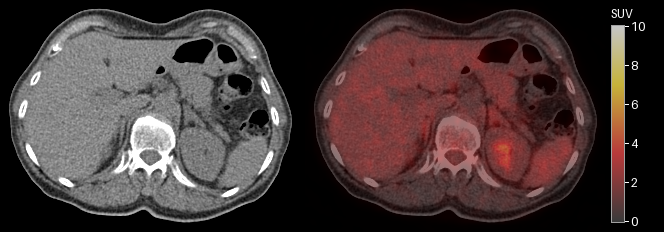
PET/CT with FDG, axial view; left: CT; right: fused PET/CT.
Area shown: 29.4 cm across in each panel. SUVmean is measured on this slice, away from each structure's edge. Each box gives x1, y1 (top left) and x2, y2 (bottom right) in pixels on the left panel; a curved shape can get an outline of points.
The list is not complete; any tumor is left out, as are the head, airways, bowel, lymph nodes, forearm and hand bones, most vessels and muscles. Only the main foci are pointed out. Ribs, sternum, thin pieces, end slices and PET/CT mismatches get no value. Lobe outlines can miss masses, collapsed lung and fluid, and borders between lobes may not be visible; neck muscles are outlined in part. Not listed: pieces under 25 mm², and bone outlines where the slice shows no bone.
Abdomen.
Left adrenal gland at x1=184 y1=105 x2=202 y2=124. Right adrenal gland at x1=115 y1=118 x2=126 y2=140. Left kidney, x1=181 y1=127 x2=225 y2=180, SUVmean about 2.4, above the liver. The liver is at x1=26 y1=31 x2=182 y2=178, SUVmean about 1.8. Pancreas, x1=177 y1=73 x2=211 y2=115 and x1=213 y1=124 x2=229 y2=140, SUVmean about 1.9, similar to the liver. Spleen x1=220 y1=138 x2=266 y2=186: SUVmean about 2.2, above the liver. The stomach is at x1=160 y1=36 x2=240 y2=75, SUVmean about 0.9, below the liver. Aorta, x1=153 y1=94 x2=179 y2=117, SUVmean about 1.2, below the liver. The inferior vena cava is at x1=121 y1=99 x2=145 y2=115. Portal and splenic vein at x1=97 y1=90 x2=119 y2=98. Left deep back muscles x1=153 y1=174 x2=211 y2=207: SUVmean about 0.8. Right deep back muscles, x1=80 y1=173 x2=143 y2=201, SUVmean about 0.7. The vertebra is at x1=129 y1=116 x2=174 y2=173, SUVmean about 1.9. Right ribs: x1=52 y1=42 x2=60 y2=53 and x1=30 y1=71 x2=40 y2=84 and x1=20 y1=101 x2=26 y2=117 and x1=26 y1=144 x2=37 y2=163 and x1=113 y1=156 x2=128 y2=172 and x1=60 y1=178 x2=72 y2=186. Left ribs: x1=261 y1=78 x2=269 y2=92 and x1=272 y1=107 x2=277 y2=123 and x1=260 y1=151 x2=273 y2=172 and x1=173 y1=168 x2=194 y2=186 and x1=223 y1=187 x2=237 y2=195.
On PET there is increased uptake at x1=193 y1=145 x2=203 y2=153, in or next to the left kidney (peak SUV 4.6 in this picture).